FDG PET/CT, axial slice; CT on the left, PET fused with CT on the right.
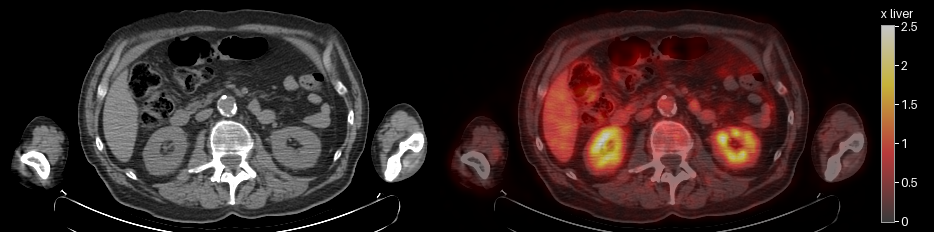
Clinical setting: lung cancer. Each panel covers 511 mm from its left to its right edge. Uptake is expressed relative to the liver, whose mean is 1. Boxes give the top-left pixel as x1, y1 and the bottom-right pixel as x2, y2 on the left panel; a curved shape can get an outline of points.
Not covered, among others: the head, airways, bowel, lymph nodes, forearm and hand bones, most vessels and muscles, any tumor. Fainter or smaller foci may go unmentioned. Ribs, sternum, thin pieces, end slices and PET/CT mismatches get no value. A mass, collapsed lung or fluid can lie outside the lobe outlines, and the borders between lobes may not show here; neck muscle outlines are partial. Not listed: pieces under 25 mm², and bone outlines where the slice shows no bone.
Abdominal level.
Left kidney x1=271 y1=127 x2=320 y2=168: mean uptake 1.4 times the liver's. The right kidney is at x1=143 y1=126 x2=185 y2=175, mean uptake 1.5 times the liver's. Liver x1=103 y1=69 x2=138 y2=161: here 1.0 times the whole liver's mean. Pancreas: x1=189 y1=99 x2=209 y2=109. Aorta x1=217 y1=95 x2=237 y2=116: mean uptake 0.8 times the liver's. Inferior vena cava: x1=195 y1=109 x2=211 y2=121. Left deep back muscles, x1=238 y1=174 x2=301 y2=207, mean uptake 0.3 times the liver's. Right deep back muscles x1=162 y1=177 x2=227 y2=207: mean uptake 0.3 times the liver's. Left psoas at x1=256 y1=138 x2=272 y2=165. Right psoas x1=191 y1=135 x2=206 y2=165: mean uptake 0.2 times the liver's. Left humerus, outline 414,133 422,135 421,148 417,152 405,151 397,174 391,179 387,178 385,173 388,160 398,150 399,144, mean uptake 0.1 times the liver's. Right humerus, x1=21 y1=151 x2=49 y2=178, mean uptake 0.1 times the liver's. Vertebrae (parts of two levels) x1=189 y1=121 x2=254 y2=181 and outline 241,172 247,174 248,177 235,186 233,202 230,203 230,185 227,181 222,181 221,177 224,173 235,177: mean uptake 0.7 times the liver's. Right ribs at x1=96 y1=137 x2=101 y2=149 and x1=127 y1=172 x2=135 y2=179. Left rib: x1=334 y1=150 x2=340 y2=158.
On PET there is increased uptake at x1=280 y1=135 x2=285 y2=142 and x1=299 y1=153 x2=304 y2=157, in or next to the left kidney (brightest of these: peak uptake 2.4 times the liver's mean). On PET there is increased uptake at x1=153 y1=132 x2=171 y2=150 and x1=165 y1=154 x2=170 y2=159, in or next to the right kidney (brightest of these: peak above 2.5 times the liver's mean, the top of the scale).